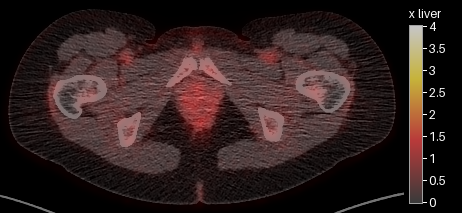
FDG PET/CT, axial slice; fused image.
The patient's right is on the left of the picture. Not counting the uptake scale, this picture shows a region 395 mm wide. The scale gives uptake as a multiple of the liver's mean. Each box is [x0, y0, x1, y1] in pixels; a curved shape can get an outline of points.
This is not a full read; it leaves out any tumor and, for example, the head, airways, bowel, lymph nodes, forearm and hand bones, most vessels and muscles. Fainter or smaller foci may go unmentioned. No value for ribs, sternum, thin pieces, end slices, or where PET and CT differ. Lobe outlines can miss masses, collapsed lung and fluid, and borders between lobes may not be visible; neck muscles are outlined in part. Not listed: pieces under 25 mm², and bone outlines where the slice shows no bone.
The slice passes through the pelvis.
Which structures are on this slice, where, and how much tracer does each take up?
| Structure | Location | Uptake |
|---|---|---|
| left gluteus maximus | [220, 115, 338, 170] | mean uptake 0.2 times the liver's |
| right gluteus maximus | [59, 118, 176, 171] | mean uptake 0.2 times the liver's |
| left iliopsoas | [282, 57, 303, 71] | mean uptake 0.3 times the liver's |
| right iliopsoas | [97, 60, 115, 76] | mean uptake 0.3 times the liver's |
| left ischium | [259, 108, 283, 140] | mean uptake 0.5 times the liver's |
| left pubic bone | [199, 57, 230, 85] | - |
| right ischium | [117, 112, 141, 147] | mean uptake 0.5 times the liver's |
| right pubic bone | [167, 57, 196, 87] | mean uptake 0.6 times the liver's |
| left femur | [295, 70, 349, 112] | mean uptake 0.3 times the liver's |
| right femur | [53, 75, 106, 118] | mean uptake 0.3 times the liver's |